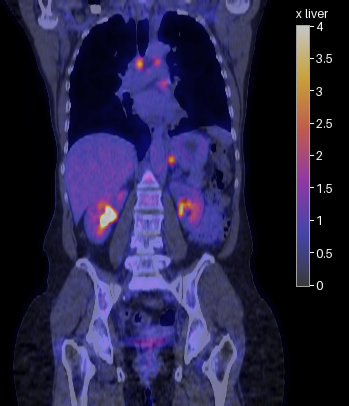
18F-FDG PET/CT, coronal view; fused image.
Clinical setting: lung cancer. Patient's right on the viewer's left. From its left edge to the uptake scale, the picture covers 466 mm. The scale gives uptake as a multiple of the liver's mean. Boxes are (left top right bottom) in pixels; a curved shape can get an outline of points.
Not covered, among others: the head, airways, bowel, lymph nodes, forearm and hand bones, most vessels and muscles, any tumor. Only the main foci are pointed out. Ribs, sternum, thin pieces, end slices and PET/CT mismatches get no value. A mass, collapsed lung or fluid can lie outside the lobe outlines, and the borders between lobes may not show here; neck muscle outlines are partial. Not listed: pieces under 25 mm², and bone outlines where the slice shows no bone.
The plane lies in the middle of the trunk.
Anatomy and uptake:
Left adrenal: (172 175 175 177)
Right adrenal: (128 172 132 180)
Left kidney: (170 181 203 227); about 1.4 x liver
Right kidney: (84 191 126 243); about 1.6 x liver
Liver: (66 134 133 221); here 1.0 times the whole liver's mean
Lower lobe of the left lung: (180 94 230 130); about 0.3 x liver
Lower lobe of the right lung: (69 100 149 158); about 0.3 x liver
Middle lobe of the right lung: (70 87 121 102)
Upper lobe of the left lung: (159 12 225 102); about 0.2 x liver
Upper lobe of the right lung: (70 16 135 93); about 0.2 x liver
Pancreas: (188 172 206 186); about 0.7 x liver
Spleen: (207 128 230 146); about 0.6 x liver
Stomach with its contents: (169 131 208 171); about 0.8 x liver; within 1 cm of its outline or inside it: up to 3.6 x liver
Heart muscle: (171 106 183 124)
Left atrium: (135 91 170 118); about 0.8 x liver
Aorta: (150 134 163 174) and (147 44 166 58); about 0.9 x liver
Pulmonary artery: (122 62 166 90); about 0.8 x liver
Left gluteus maximus: (238 322 240 327)
Left gluteus medius: (200 265 239 333); about 0.3 x liver
Right gluteus medius: (53 269 88 346); about 0.4 x liver
Left gluteus minimus: (205 312 217 333)
Right gluteus minimus: outline 89,300 92,300 92,311 87,330 82,336 76,336 73,339 75,331 78,330 83,321
Left psoas muscle: (163 197 184 258); about 0.3 x liver
Left iliacus muscle: (187 262 193 271)
Right psoas muscle: (109 194 133 261); about 0.4 x liver
Right iliacus muscle: (96 269 109 280)
Left iliac bone and acetabulum: (180 253 214 364); about 0.7 x liver
Left ischiopubic ramus and ischium: (174 365 181 380)
Right iliac bone and acetabulum: outline 78,259 87,259 98,280 102,281 103,284 107,284 112,290 113,302 107,312 106,319 110,346 112,347 112,361 110,364 101,355 98,355 94,347 89,343 87,334 95,308 95,287 88,272 84,271 83,268 77,268 75,262; about 0.8 x liver
Right ischiopubic ramus and ischium: (117 369 124 380)
Sacrum: (129 275 181 299) and (113 284 120 299); about 1.0 x liver
Left clavicle: (186 0 189 2)
Right clavicle: (92 6 99 11)
Left femur: (203 337 236 405) and (204 337 209 346); about 0.4 x liver
Right femur: (62 340 94 405); about 0.5 x liver
Left humerus: (226 0 248 15); about 0.5 x liver
Right humerus: (38 0 57 27); about 0.5 x liver
Vertebrae (parts of five levels): (138 172 157 186) and (134 191 162 208) and (134 212 162 233) and (130 234 162 252) and (125 256 169 274); about 0.9 x liver
Right ribs: (97 19 107 24) and (82 31 88 36) and (73 50 77 58) and (68 66 72 74) and (66 81 69 90) and (66 103 69 111) and (65 122 68 130) and (65 144 67 152) and (61 166 63 174) and (65 194 66 202)
Left ribs: (177 9 186 15) and (196 19 204 24) and (210 37 215 43) and (216 56 221 61) and (221 72 225 77) and (226 87 229 96) and (229 106 232 118) and (231 128 235 140) and (235 150 238 158) and (235 178 237 186)
Increased uptake in or close to the left kidney lies at (178 200 197 214) and (191 212 195 218); brightest of these: peak above the display maximum of 4 x liver. On PET there is increased uptake at (97 203 117 233), in or next to the right kidney (peak above the display maximum of 4 x liver).
A focus of increased uptake lies in the chest, near the midline, at (135 56 143 68); up to 3.4 x liver. A focus of increased uptake lies in the chest, left of the midline, next to the pulmonary artery and the aorta, at (152 59 160 65); up to 2.2 x liver. There is a focus of increased uptake in the chest, left of the midline (up to 2.0 x liver), at (159 81 167 86).